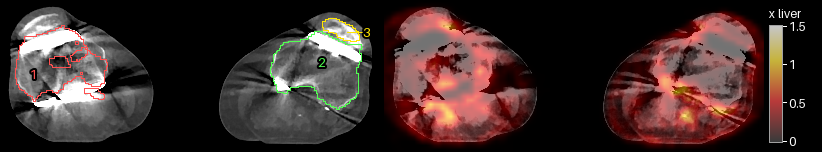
18F-FDG PET/CT, transverse slice (bone window); CT on the left, PET fused with CT on the right.
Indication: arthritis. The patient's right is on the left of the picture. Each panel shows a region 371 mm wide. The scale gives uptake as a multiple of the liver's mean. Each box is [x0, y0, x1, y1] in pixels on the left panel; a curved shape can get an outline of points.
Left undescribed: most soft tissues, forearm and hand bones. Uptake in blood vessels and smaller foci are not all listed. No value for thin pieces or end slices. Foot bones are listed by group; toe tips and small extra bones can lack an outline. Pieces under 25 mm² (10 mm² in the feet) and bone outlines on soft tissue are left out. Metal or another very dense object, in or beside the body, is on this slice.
Level of the knees.
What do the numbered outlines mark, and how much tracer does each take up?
1: right femur, mean uptake 0.2 times the liver's
2: left femur, mean uptake 0.2 times the liver's
3: left patella, mean uptake 0.3 times the liver's
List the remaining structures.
Right patella: [19, 11, 64, 33]; mean uptake 0.4 times the liver's